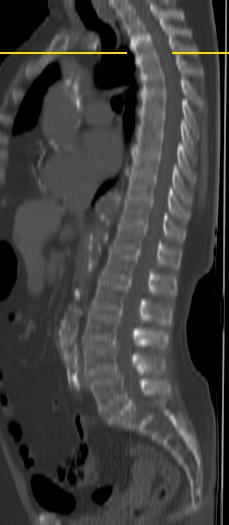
Sagittal CT along the spine; the yellow line, broken over the vertebra, marks the level of the next picture.
The slice is at T3.
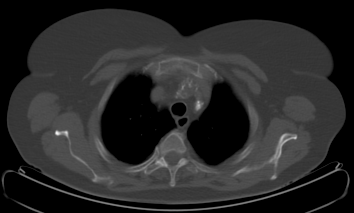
Axial CT, bone window.
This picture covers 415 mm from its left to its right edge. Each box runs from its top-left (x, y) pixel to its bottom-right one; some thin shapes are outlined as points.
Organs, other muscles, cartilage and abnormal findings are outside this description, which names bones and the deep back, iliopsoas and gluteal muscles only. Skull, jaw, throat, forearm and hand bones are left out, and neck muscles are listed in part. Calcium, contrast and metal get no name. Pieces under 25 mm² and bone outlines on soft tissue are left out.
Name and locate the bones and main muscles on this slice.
| Structure | Location |
|---|---|
| T3 vertebra | (160, 132) to (185, 153) and (165, 163) to (185, 185) |
| part of T4 | (144, 154) to (166, 173) and (188, 166) to (196, 172) and (178, 158) to (186, 163) |
| left 2nd rib | (248, 105) to (257, 130) |
| left 3rd rib | (234, 145) to (251, 162) |
| left 4th rib | (193, 161) to (214, 171) |
| right 2nd rib | (98, 76) to (113, 111) |
| right 3rd rib | (95, 138) to (108, 161) |
| right 4th rib | (128, 148) to (159, 171) |
| sternum | (157, 56) to (200, 76) |
| left scapula | outline (286, 132) (294, 133) (296, 138) (286, 141) (282, 146) (282, 155) (274, 178) (271, 177) (274, 168) (269, 163) (237, 173) (244, 167) (267, 160) (274, 152) (279, 137) |
| right scapula | outline (56, 130) (67, 130) (72, 151) (98, 175) (108, 176) (110, 180) (93, 180) (91, 170) (73, 156) (69, 149) (68, 139) (64, 135) (56, 135) |
| left deep back muscles | (177, 168) to (199, 181) |
| right deep back muscles | (143, 168) to (168, 182) |